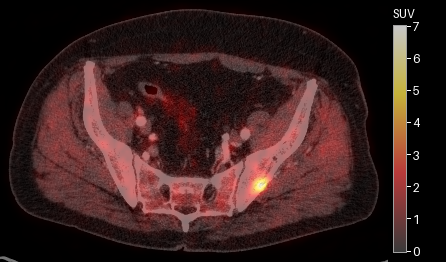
PET/CT with FDG, axial view; fused image.
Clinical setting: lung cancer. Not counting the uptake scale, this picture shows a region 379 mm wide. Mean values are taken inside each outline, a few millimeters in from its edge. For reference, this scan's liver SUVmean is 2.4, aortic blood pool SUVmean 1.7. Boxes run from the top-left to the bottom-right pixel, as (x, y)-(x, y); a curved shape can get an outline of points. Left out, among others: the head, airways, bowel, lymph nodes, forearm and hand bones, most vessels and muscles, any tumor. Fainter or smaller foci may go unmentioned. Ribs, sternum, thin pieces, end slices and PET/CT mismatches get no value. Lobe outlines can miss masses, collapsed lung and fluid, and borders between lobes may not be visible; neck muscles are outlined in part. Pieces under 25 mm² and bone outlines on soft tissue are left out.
Pelvic level.
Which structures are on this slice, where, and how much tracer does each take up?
On this slice:
- Left iliac artery: (240, 128)-(249, 139)
- Right iliac artery: (137, 117)-(145, 125)
- Left iliac vein: (229, 132)-(240, 147)
- Right iliac vein: (141, 123)-(151, 133)
- Left deep back muscles: (195, 219)-(220, 231); SUVmean about 0.6
- Right deep back muscles: (149, 214)-(179, 230); SUVmean about 0.7
- Left gluteus maximus: (234, 185)-(340, 233); SUVmean about 0.8
- Right gluteus maximus: outline (37, 155) (84, 185) (125, 205) (136, 224) (131, 227) (115, 224) (50, 198) (38, 182); SUVmean about 0.8
- Left gluteus medius: (269, 108)-(346, 193); SUVmean about 1.3
- Right gluteus medius: (40, 85)-(111, 184); SUVmean about 1.2
- Left gluteus minimus: outline (317, 94) (322, 94) (330, 105) (319, 136) (310, 150) (289, 161) (289, 155) (309, 130) (312, 102); SUVmean about 1.2
- Right gluteus minimus: (69, 77)-(94, 148); SUVmean about 0.9
- Left iliopsoas: (247, 85)-(305, 150); SUVmean about 1.2
- Right iliopsoas: (97, 82)-(133, 141); SUVmean about 1.0
- Left ilium: outline (312, 79) (317, 85) (302, 141) (277, 166) (273, 176) (251, 202) (243, 210) (238, 210) (235, 194) (244, 162) (250, 154) (273, 146) (283, 136) (303, 101) (307, 82); SUVmean about 1.5 outside the focus
- Right ilium: outline (87, 62) (92, 63) (100, 121) (112, 138) (128, 146) (133, 155) (134, 205) (121, 195) (103, 152) (90, 138) (84, 124) (84, 66); SUVmean about 1.5
- Sacrum: (135, 157)-(242, 231); SUVmean about 1.6
There is a focus of increased uptake in the left ilium (peak SUV 6.7 in this picture), at (254, 178)-(266, 190).